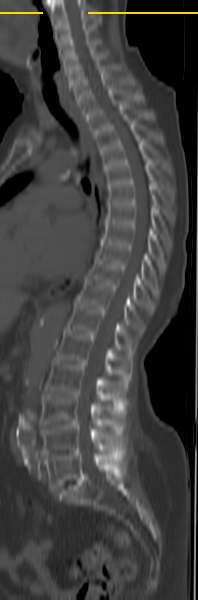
Sagittal CT along the spine; the yellow line, broken over the vertebra, marks the level of the next picture.
Level: C2.
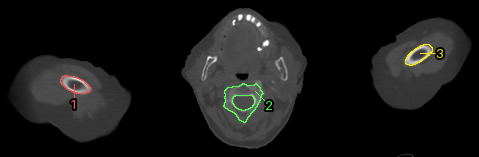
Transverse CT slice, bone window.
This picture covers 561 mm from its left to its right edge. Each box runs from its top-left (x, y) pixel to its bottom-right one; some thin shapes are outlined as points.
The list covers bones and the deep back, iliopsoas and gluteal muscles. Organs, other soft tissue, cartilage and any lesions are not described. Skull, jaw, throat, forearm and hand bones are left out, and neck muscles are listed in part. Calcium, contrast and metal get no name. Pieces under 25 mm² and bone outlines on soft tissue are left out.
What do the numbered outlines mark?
1: right humerus
2: C2 vertebra
3: left humerus